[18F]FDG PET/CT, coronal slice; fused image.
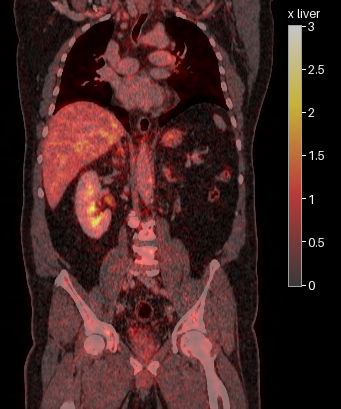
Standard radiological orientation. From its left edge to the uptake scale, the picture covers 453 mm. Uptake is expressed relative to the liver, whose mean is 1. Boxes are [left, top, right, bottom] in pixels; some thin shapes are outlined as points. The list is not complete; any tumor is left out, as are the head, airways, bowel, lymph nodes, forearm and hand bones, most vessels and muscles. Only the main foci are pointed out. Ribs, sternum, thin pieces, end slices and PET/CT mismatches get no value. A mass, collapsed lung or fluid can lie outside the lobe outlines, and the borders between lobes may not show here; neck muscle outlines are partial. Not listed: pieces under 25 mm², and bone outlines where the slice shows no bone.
The plane lies in the middle of the trunk.
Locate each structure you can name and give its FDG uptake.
Left adrenal gland at [162, 163, 175, 181]. Right adrenal gland at [112, 141, 124, 164]. Urinary bladder, [131, 332, 149, 344], peak uptake 1.0 times the liver's mean. Right kidney [74, 169, 110, 237]: mean uptake 1.0 times the liver's. Liver [41, 101, 123, 207]: mean uptake on this slice 1.0 times the whole liver's mean. Left lower lobe, outline 198,92 221,94 226,108 212,102 198,102 171,117 164,125 160,125 160,116 169,113 182,100 177,94 192,96, mean uptake 0.1 times the liver's. Right lower lobe outline 76,92 95,92 96,94 110,92 109,104 111,107 118,107 124,111 128,124 127,130 113,110 108,106 101,106 90,100 74,100 64,104 54,112 57,98 63,98: mean uptake 0.2 times the liver's. Right middle lobe [59, 73, 110, 97]: mean uptake 0.2 times the liver's. Left upper lobe, [165, 17, 221, 95], mean uptake 0.2 times the liver's. The right upper lobe is at [62, 21, 112, 76], mean uptake 0.1 times the liver's. The pancreas is at [193, 158, 201, 164]. Spleen at [212, 114, 225, 130]. Stomach [161, 128, 181, 147]: mean uptake 0.9 times the liver's. Right thyroid lobe: [126, 0, 136, 16]. The left atrium is at [116, 75, 161, 108], mean uptake 0.5 times the liver's. Aorta, [135, 137, 151, 203] and [141, 32, 169, 48], mean uptake 0.7 times the liver's. Left iliac artery at [160, 289, 167, 295] and [168, 304, 172, 310]. Right iliac artery: [123, 281, 127, 288] and [116, 302, 120, 307]. Left iliac vein [139, 274, 156, 290]: mean uptake 0.4 times the liver's. Left external iliac vein at [165, 308, 170, 316]. Right common iliac vein: [126, 266, 131, 280]. Right iliac vein at [116, 304, 123, 312]. The portal and splenic vein is at [191, 150, 198, 158]. Pulmonary artery, [115, 58, 136, 74] and [149, 53, 171, 67], mean uptake 0.6 times the liver's. Left gluteus medius [210, 268, 234, 337]: mean uptake 0.3 times the liver's. Right gluteus medius, [48, 289, 66, 331], mean uptake 0.3 times the liver's. The left gluteus minimus is at [203, 298, 218, 339], mean uptake 0.4 times the liver's. Right gluteus minimus, [64, 293, 79, 327], mean uptake 0.3 times the liver's. Left iliopsoas, [158, 220, 206, 314], mean uptake 0.4 times the liver's. Right iliopsoas outline 121,229 124,231 126,242 125,265 122,279 120,280 120,288 115,296 110,316 106,322 102,322 95,314 95,311 90,309 87,302 76,292 74,281 86,291 99,284 102,261 114,247 and [76, 353, 89, 369]: mean uptake 0.3 times the liver's. Left ilium and acetabulum, outline 212,259 216,259 218,265 209,281 203,300 201,320 205,331 202,333 189,331 181,339 180,337 176,340 176,352 173,352 172,332 182,315 193,305 203,290 208,279 209,265, mean uptake 0.6 times the liver's. Left pubic bone at [148, 360, 158, 376]. The right ilium and acetabulum are at outline 62,268 66,270 75,292 94,313 96,318 102,323 108,323 112,326 118,338 118,348 114,352 109,350 105,339 102,340 98,335 86,333 84,319 73,296 61,284 55,284 55,280, mean uptake 0.7 times the liver's. The right pubic bone is at [130, 358, 140, 374]. Left femur, outline 190,330 196,330 203,334 211,345 209,354 211,356 214,355 212,367 226,392 228,408 210,408 205,370 197,357 186,355 182,352 181,338 185,332, mean uptake 0.5 times the liver's. Right femur [84, 334, 103, 355] and [60, 401, 73, 408]: mean uptake 0.6 times the liver's. Vertebrae (parts of two levels) at [133, 221, 153, 239] and [134, 221, 138, 226] and [134, 246, 157, 264]. The right ribs are at [99, 15, 109, 20] and [82, 24, 89, 31] and [69, 38, 73, 46] and [62, 54, 66, 61] and [57, 69, 61, 76] and [53, 86, 58, 95] and [48, 105, 54, 113] and [43, 128, 47, 136] and [38, 154, 40, 162] and [38, 188, 42, 196]. Left ribs at [176, 13, 184, 18] and [196, 23, 204, 29] and [210, 39, 214, 46] and [217, 53, 221, 59] and [218, 68, 223, 74] and [221, 83, 226, 91] and [226, 99, 231, 108] and [231, 116, 235, 127] and [236, 139, 240, 149] and [239, 174, 242, 183].
On PET there is increased uptake at [90, 206, 94, 209] and [92, 218, 98, 224], in or next to the right kidney (highest among them: peak uptake 2.4 times the liver's mean).